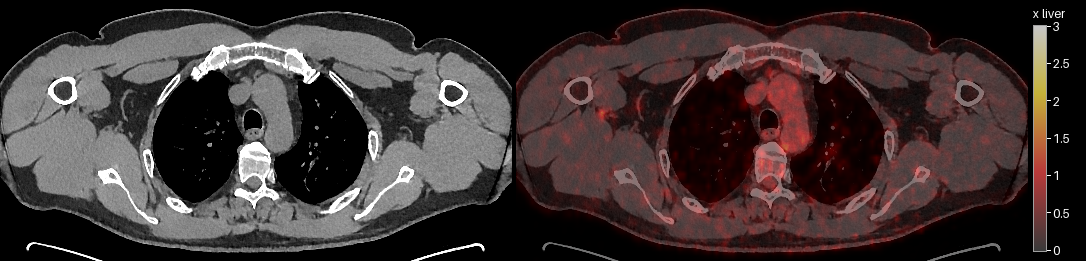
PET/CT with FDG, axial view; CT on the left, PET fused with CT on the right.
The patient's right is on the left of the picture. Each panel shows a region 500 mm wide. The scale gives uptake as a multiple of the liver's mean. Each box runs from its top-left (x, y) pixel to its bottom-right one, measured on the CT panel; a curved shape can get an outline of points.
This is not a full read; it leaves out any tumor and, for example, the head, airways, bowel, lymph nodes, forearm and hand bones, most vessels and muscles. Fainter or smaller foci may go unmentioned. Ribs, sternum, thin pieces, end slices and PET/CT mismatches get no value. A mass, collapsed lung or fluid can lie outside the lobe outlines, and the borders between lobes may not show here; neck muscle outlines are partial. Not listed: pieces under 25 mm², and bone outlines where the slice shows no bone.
Chest.
The right lower lobe is at (190, 181) to (225, 201). The left upper lobe is at (275, 77) to (367, 205), mean uptake 0.2 times the liver's. Right upper lobe (152, 70) to (241, 200): mean uptake 0.2 times the liver's. Aorta (252, 73) to (292, 152): mean uptake 0.8 times the liver's. Left deep back muscles (258, 199) to (288, 223): mean uptake 0.4 times the liver's. Right deep back muscles, (217, 199) to (250, 223), mean uptake 0.4 times the liver's. Left humerus, (439, 80) to (467, 105), mean uptake 0.2 times the liver's. The right humerus is at (47, 75) to (77, 103), mean uptake 0.2 times the liver's. The left scapula is at outline (404, 166) (413, 170) (409, 182) (396, 183) (391, 186) (380, 196) (366, 215) (356, 218) (358, 213) (364, 212) (373, 203) (379, 193) (398, 178). Right scapula at outline (107, 169) (115, 170) (134, 205) (150, 218) (154, 218) (155, 223) (136, 211) (129, 196) (119, 185) (114, 183) (106, 185) (101, 180) (98, 173). Sternum at (227, 42) to (286, 65). Vertebrae (parts of two levels) (245, 143) to (266, 152) and (238, 150) to (269, 182) and outline (262, 187) (275, 192) (277, 197) (264, 195) (255, 202) (253, 208) (246, 198) (235, 195) (236, 189) (255, 193): mean uptake 0.7 times the liver's. Right ribs: (192, 45) to (228, 80) and (158, 74) to (179, 103) and (143, 150) to (153, 177) and (166, 198) to (191, 212). Left ribs: (284, 49) to (319, 83) and (329, 71) to (351, 97) and (369, 130) to (377, 158) and (269, 170) to (274, 181) and outline (355, 188) (359, 188) (359, 192) (345, 206) (334, 212) (321, 212) (323, 210) (327, 211) (337, 199).